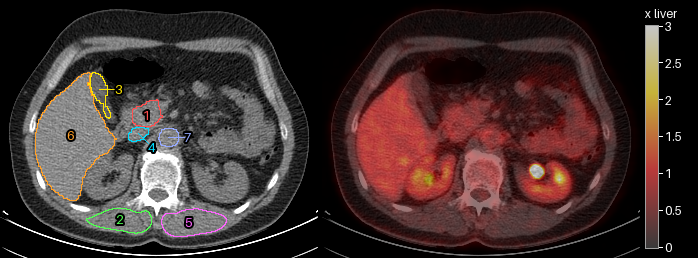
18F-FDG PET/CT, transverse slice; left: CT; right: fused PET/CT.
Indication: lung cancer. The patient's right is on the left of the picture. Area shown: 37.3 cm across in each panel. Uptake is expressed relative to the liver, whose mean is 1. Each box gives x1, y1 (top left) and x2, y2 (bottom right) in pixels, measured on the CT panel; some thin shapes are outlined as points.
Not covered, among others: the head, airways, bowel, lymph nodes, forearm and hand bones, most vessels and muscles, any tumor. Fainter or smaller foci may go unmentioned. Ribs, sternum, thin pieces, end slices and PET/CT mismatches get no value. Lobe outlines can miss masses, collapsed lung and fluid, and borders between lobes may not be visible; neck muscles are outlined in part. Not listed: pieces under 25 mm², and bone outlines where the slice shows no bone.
Abdominal level.
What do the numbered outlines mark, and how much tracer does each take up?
1: pancreas, mean uptake 0.7 times the liver's
2: right deep back muscles, mean uptake 0.3 times the liver's
3: gallbladder
4: inferior vena cava, mean uptake 0.8 times the liver's
5: left deep back muscles, mean uptake 0.2 times the liver's
6: liver, mean uptake on this slice 1.0 times the whole liver's mean
7: aorta, mean uptake 0.7 times the liver's
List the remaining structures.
Left kidney: x1=192 y1=161 x2=248 y2=201; mean uptake 1.3 times the liver's
Right kidney: x1=83 y1=154 x2=132 y2=199; mean uptake 1.2 times the liver's
Left psoas: x1=182 y1=185 x2=186 y2=193
Vertebra: x1=127 y1=151 x2=180 y2=213; mean uptake 0.7 times the liver's
Right ribs: x1=30 y1=114 x2=35 y2=131 and x1=36 y1=171 x2=44 y2=188 and x1=70 y1=204 x2=88 y2=211
Left ribs: x1=281 y1=124 x2=287 y2=137 and x1=268 y1=174 x2=277 y2=188 and x1=235 y1=202 x2=249 y2=213
On PET there is increased uptake at x1=208 y1=164 x2=221 y2=178 and x1=233 y1=173 x2=240 y2=182, in or next to the left kidney (brightest of these: peak above 3 times the liver's mean, the top of the scale). Increased uptake in or close to the right kidney lies at x1=103 y1=175 x2=108 y2=182; peak uptake 2.3 times the liver's mean.